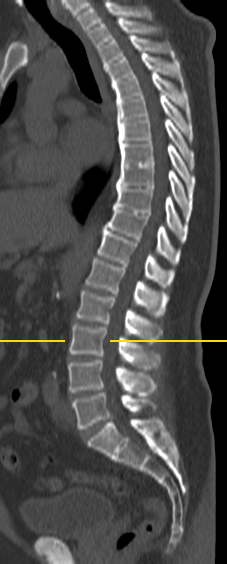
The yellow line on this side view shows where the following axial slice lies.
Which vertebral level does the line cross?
The line crosses the L3 vertebral body.
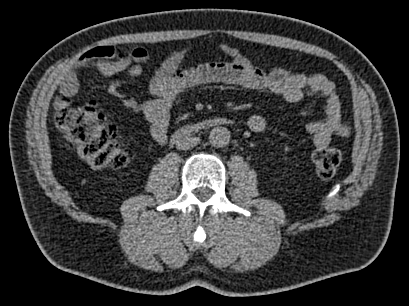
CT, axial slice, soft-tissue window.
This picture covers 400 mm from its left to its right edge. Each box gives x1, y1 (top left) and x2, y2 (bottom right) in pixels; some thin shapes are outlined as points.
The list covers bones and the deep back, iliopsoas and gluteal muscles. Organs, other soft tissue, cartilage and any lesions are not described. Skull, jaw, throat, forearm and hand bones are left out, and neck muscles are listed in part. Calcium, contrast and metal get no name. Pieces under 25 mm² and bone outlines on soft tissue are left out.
On this slice:
- Part of L2: x1=195 y1=228 x2=205 y2=240
- L3 vertebra: outline 195,154 208,154 221,161 225,198 248,211 247,215 239,210 220,210 214,204 208,204 202,215 196,203 189,203 184,210 176,206 157,209 182,193 183,167
- Left deep back muscles: x1=208 y1=213 x2=276 y2=267
- Right deep back muscles: x1=123 y1=211 x2=193 y2=266
- Left psoas: x1=228 y1=156 x2=256 y2=200
- Right psoas: x1=148 y1=154 x2=179 y2=198